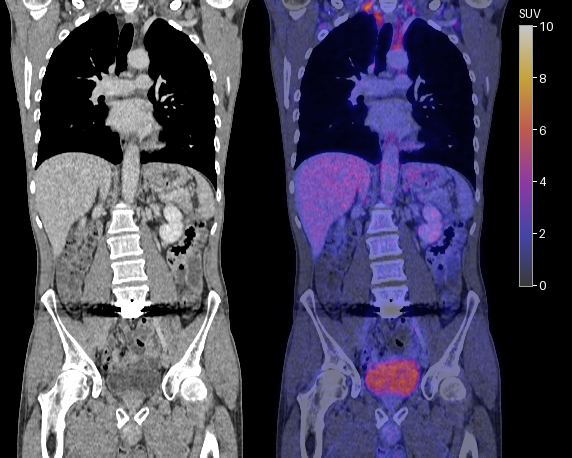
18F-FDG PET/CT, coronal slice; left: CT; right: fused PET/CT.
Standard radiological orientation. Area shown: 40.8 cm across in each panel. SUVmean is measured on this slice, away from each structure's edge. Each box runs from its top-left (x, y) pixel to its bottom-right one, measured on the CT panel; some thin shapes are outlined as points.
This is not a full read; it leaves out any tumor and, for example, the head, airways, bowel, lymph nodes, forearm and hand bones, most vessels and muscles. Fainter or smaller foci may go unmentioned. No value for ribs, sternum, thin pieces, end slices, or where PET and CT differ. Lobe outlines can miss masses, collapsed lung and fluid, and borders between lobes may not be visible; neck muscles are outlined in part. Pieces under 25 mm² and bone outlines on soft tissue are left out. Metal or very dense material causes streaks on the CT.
The plane lies in the middle of the trunk.
| Structure | Location | Uptake |
|---|---|---|
| left adrenal | (143, 178) to (151, 190) | - |
| bladder | (106, 362) to (159, 395) | SUV up to 6.3 here |
| left kidney | (160, 205) to (183, 243) | mean SUV 2.7, similar to the liver |
| right kidney | (79, 218) to (85, 226) | - |
| liver | (35, 154) to (107, 254) | mean SUV 3.0 |
| lower lobe of the left lung | (141, 118) to (215, 187) and (155, 118) to (159, 123) | mean SUV 0.6, well below the liver |
| lower lobe of the right lung | (35, 101) to (119, 166) | mean SUV 0.6, well below the liver |
| middle lobe of the right lung | (40, 88) to (94, 108) | mean SUV 0.5, well below the liver |
| upper lobe of the left lung | (146, 19) to (213, 129) and (149, 88) to (154, 100) | mean SUV 0.6, well below the liver |
| upper lobe of the right lung | (42, 13) to (117, 91) | mean SUV 0.6, well below the liver |
| pancreas | (174, 193) to (191, 211) | mean SUV 1.9, below the liver |
| spleen | (188, 167) to (214, 217) | mean SUV 1.9, below the liver |
| stomach with its contents | (144, 163) to (187, 189) | mean SUV 2.5, below the liver |
| heart muscle | (150, 135) to (156, 145) | - |
| left atrium | (108, 99) to (148, 130) | mean SUV 1.9, below the liver |
| aorta | (122, 143) to (138, 202) and (128, 51) to (148, 68) | mean SUV 2.3, below the liver |
| left iliac artery | outline (153, 317) (156, 317) (157, 322) (159, 323) (159, 329) (166, 345) (165, 350) (162, 346) (160, 338) (158, 337) (157, 330) (153, 326) | - |
| left external iliac vein | (160, 351) to (168, 367) | - |
| right iliac vein | (97, 317) to (112, 350) | - |
| IVC | (99, 167) to (110, 200) | mean SUV 3.2, similar to the liver |
| portal or splenic vein | (160, 190) to (187, 200) | - |
| pulmonary artery | (94, 75) to (151, 97) | mean SUV 1.9, below the liver |
| left gluteus medius | (212, 310) to (234, 386) | mean SUV 1.0 |
| right gluteus medius | (26, 310) to (49, 391) | mean SUV 0.8 |
| left gluteus minimus | (202, 327) to (220, 389) | mean SUV 0.9 |
| right gluteus minimus | (43, 321) to (63, 382) | mean SUV 0.9 |
| left iliopsoas muscle | outline (143, 225) (145, 225) (173, 283) (179, 312) (179, 326) (182, 328) (187, 327) (202, 310) (205, 312) (204, 320) (197, 333) (176, 361) (172, 361) (168, 354) (158, 318) (157, 306) (150, 294) (146, 253) (141, 245) and (190, 409) to (202, 425) | mean SUV 0.9 |
| right iliopsoas muscle | (61, 240) to (111, 356) | mean SUV 0.9 |
| left iliac bone and acetabulum | outline (209, 291) (214, 291) (220, 301) (215, 308) (204, 336) (198, 359) (200, 371) (193, 376) (184, 376) (179, 381) (173, 397) (167, 399) (161, 393) (162, 381) (169, 368) (184, 356) (190, 343) (204, 324) (207, 304) (209, 303) | mean SUV 1.1 |
| left pubis | (134, 407) to (148, 425) | mean SUV 1.5 |
| right iliac bone and acetabulum | outline (47, 289) (52, 289) (53, 291) (56, 312) (63, 326) (93, 362) (100, 377) (101, 391) (96, 397) (92, 395) (92, 381) (89, 378) (84, 378) (81, 374) (64, 373) (62, 369) (66, 358) (64, 343) (61, 341) (59, 330) (52, 315) (41, 299) | mean SUV 1.0 |
| right pubis | (116, 407) to (127, 427) | mean SUV 1.4 |
| left clavicle | (170, 0) to (179, 10) | mean SUV 0.8 |
| right clavicle | (73, 0) to (83, 8) | - |
| left femur | (180, 377) to (206, 401) and (199, 430) to (218, 457) | mean SUV 0.7 |
| right femur | (39, 370) to (88, 457) | mean SUV 0.6 |
| left humerus | (207, 0) to (231, 7) | mean SUV 0.6 |
| right humerus | (23, 0) to (50, 8) | mean SUV 0.3 |
| right scapula | (24, 58) to (31, 106) and (30, 8) to (45, 20) | mean SUV 1.0 |
| vertebrae (parts of 7 levels) | (120, 0) to (137, 3) and (122, 4) to (136, 12) and (116, 203) to (124, 205) and (108, 210) to (137, 232) and (106, 235) to (141, 258) and (111, 259) to (146, 282) and (113, 285) to (147, 305) | mean SUV 2.0 |
| right ribs | (76, 15) to (88, 25) and (59, 30) to (68, 40) and (45, 49) to (52, 57) and (39, 68) to (44, 78) and (35, 90) to (40, 100) and (34, 109) to (39, 121) and (35, 130) to (39, 142) and (32, 154) to (36, 166) and (31, 180) to (33, 192) and (36, 216) to (41, 226) | - |
| left ribs | (169, 21) to (181, 29) and (190, 36) to (198, 42) and (204, 54) to (210, 63) and (210, 71) to (215, 82) and (213, 94) to (217, 104) and (214, 116) to (220, 127) and (214, 137) to (218, 151) and (215, 161) to (219, 172) and (216, 190) to (220, 200) and (211, 223) to (215, 234) | - |
A focus of increased uptake lies in the lower neck, right of the midline, next to the upper lobe of the right lung, at (103, 0) to (112, 12); SUV up to 7.1 here. There is a focus of increased uptake in the lower neck or upper chest, near the midline (SUV up to 6.6 here), at (114, 11) to (123, 25). Focal uptake in the chest, left of the midline, at (133, 32) to (143, 48): SUV up to 5.4 here.